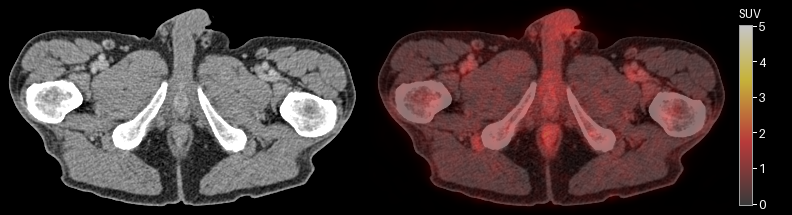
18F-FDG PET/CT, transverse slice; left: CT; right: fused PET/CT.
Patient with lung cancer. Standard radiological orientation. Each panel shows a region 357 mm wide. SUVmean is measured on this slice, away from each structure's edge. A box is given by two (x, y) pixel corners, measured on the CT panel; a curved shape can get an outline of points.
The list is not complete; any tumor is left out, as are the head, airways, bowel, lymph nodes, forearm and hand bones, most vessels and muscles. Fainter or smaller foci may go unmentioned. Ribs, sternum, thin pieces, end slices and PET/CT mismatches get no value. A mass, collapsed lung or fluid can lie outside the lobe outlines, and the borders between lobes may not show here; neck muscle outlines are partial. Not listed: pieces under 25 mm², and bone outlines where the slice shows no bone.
The slice passes through the pelvis.
Structures:
- Left gluteus maximus: (204, 139)-(304, 194); SUVmean 0.5
- Right gluteus maximus: (58, 130)-(158, 192); SUVmean 0.5
- Left iliopsoas: (275, 81)-(289, 94)
- Right iliopsoas: (71, 73)-(87, 86)
- Left inferior pubic (ischiopubic) ramus and ischium: outline (199, 87) (209, 105) (227, 125) (244, 133) (243, 148) (233, 151) (218, 140) (199, 101); SUVmean 1.0
- Right inferior pubic (ischiopubic) ramus and ischium: outline (162, 82) (166, 82) (163, 101) (140, 141) (129, 149) (116, 146) (113, 141) (116, 127) (132, 121) (152, 101); SUVmean 0.9
- Left femur: (280, 92)-(336, 136); SUVmean 0.7
- Right femur: (25, 81)-(82, 122); SUVmean 0.8